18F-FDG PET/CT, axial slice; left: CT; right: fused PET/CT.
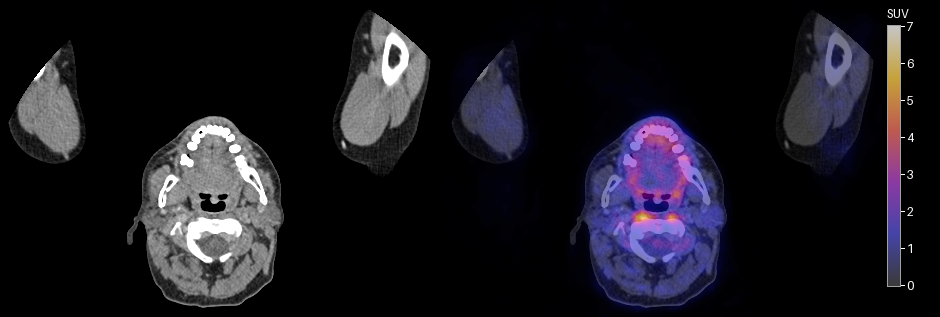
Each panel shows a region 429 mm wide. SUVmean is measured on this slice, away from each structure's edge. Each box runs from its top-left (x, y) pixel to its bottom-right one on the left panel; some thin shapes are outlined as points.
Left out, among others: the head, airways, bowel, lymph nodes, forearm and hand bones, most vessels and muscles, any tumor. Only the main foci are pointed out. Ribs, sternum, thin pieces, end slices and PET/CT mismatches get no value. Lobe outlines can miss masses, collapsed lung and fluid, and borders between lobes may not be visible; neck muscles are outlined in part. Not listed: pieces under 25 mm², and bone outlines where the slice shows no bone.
Level of the upper cervical spine.
| Structure | Location | Uptake |
|---|---|---|
| left humerus | (382, 32) to (407, 86) | SUVmean about 0.6 |
| cervical vertebrae (parts of two levels) | (199, 218) to (238, 233) and outline (193, 222) (200, 222) (200, 230) (198, 237) (193, 237) (192, 242) (202, 254) (211, 258) (209, 262) (202, 261) (188, 247) (188, 225) and (172, 223) to (180, 233) and (219, 254) to (231, 261) | - |
A focus of increased uptake lies at the level of the upper neck, near the midline, next to the spine, at (189, 210) to (212, 222); peak SUV 6.3 in this picture. There is a focus of increased uptake at the level of the upper neck, left of the midline, next to the spine (peak SUV 4.9 in this picture), at (222, 213) to (236, 220). Focal uptake at the level of the upper neck, left of the midline, in front of the spine, at (226, 170) to (243, 199): peak SUV 4.1 in this picture. A focus of increased uptake lies at the level of the upper neck, over 4 cm in front of the spine, near the midline, at (199, 124) to (234, 153); peak SUV 3.6 in this picture. Focal uptake at the level of the upper neck, right of the midline, in front of the spine, at (186, 172) to (203, 196): peak SUV 3.6 in this picture. A focus of increased uptake lies at the level of the upper neck, over 4 cm in front of the spine, at (234, 155) to (245, 161); peak SUV 3.5 in this picture. At the edge of a vertebra, degenerative change or muscle can take up FDG; infection, inflammation or a tumor can look the same.